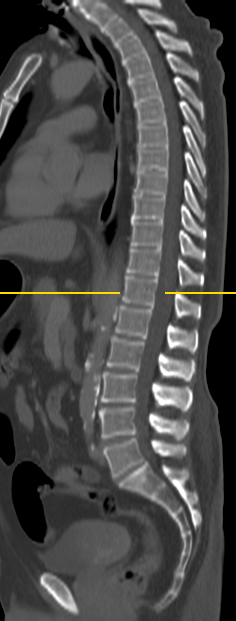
Sagittal CT along the spine; the yellow line, broken over the vertebra, marks the level of the next picture.
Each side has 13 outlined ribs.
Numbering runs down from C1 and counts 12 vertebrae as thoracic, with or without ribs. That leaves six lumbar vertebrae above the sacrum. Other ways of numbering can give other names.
The line crosses the L1 vertebral body.
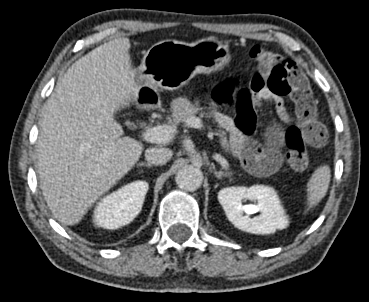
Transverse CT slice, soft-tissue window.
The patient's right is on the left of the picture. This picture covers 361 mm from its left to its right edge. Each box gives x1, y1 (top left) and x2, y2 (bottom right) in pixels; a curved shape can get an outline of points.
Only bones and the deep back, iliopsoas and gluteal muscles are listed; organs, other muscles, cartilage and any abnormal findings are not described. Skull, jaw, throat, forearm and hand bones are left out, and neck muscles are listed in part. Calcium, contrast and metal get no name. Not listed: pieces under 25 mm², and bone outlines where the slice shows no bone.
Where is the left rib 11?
At x1=307 y1=216 x2=323 y2=232.
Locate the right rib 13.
At x1=152 y1=231 x2=159 y2=241.
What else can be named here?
Left paraspinal muscles: x1=187 y1=247 x2=254 y2=275
Left rib 10: x1=337 y1=159 x2=342 y2=177
L1: x1=158 y1=192 x2=206 y2=252
Right paraspinal muscles: x1=110 y1=249 x2=175 y2=274
Left rib 8: x1=315 y1=70 x2=328 y2=89
Right rib 9: x1=30 y1=125 x2=37 y2=141
Left rib 13: x1=202 y1=233 x2=240 y2=248
Right rib 11: x1=49 y1=219 x2=68 y2=237
Left rib 12: x1=260 y1=249 x2=280 y2=255
Right rib 8: x1=43 y1=78 x2=52 y2=95
Right rib 10: x1=29 y1=168 x2=35 y2=191
Left rib 9: x1=335 y1=116 x2=342 y2=131
Right rib 12: x1=99 y1=250 x2=117 y2=257